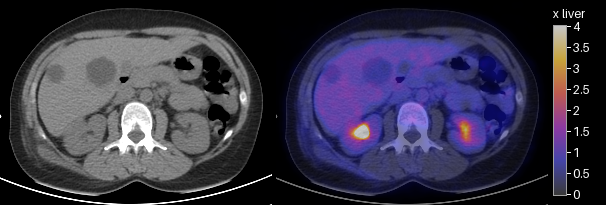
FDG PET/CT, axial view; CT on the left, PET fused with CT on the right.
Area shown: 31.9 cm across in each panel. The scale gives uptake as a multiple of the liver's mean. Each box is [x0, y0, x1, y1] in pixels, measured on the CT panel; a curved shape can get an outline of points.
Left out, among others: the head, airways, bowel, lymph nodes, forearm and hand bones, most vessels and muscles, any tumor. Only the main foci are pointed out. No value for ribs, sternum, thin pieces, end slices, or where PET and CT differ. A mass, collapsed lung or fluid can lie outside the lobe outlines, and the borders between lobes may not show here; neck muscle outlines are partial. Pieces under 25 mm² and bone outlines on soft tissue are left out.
Abdominal level.
The left kidney is at [172, 113, 209, 153], mean uptake 1.2 times the liver's. The right kidney is at [64, 114, 105, 154], mean uptake 1.8 times the liver's. Liver, outline 118,36 156,37 168,41 185,36 200,38 200,41 172,59 148,66 125,62 116,72 114,64 108,59 93,59 86,65 87,77 99,87 105,79 113,77 113,95 94,112 74,119 63,134 52,135 38,112 38,88 42,78 51,72 51,78 54,81 59,80 63,70 52,63 61,50 73,42, here 1.1 times the whole liver's mean. The pancreas is at [131, 67, 174, 85], mean uptake 0.8 times the liver's. Stomach, [172, 54, 201, 80], mean uptake 0.5 times the liver's. The aorta is at [140, 88, 153, 102]. Inferior vena cava at [117, 86, 133, 99]. Left deep back muscles [141, 150, 187, 178]: mean uptake 0.3 times the liver's. Right deep back muscles [86, 152, 133, 178]: mean uptake 0.3 times the liver's. Left psoas at [154, 110, 165, 138]. Right psoas at [108, 113, 118, 138]. Vertebra outline 134,102 147,108 151,118 149,134 165,149 154,146 150,151 144,145 135,149 131,144 127,144 122,152 116,145 105,149 122,137 123,110: mean uptake 1.0 times the liver's. Left rib at [225, 131, 231, 138].
Increased uptake in or close to the left kidney lies at [183, 121, 194, 140]; peak uptake 3.6 times the liver's mean. Increased uptake in or close to the right kidney lies at [73, 122, 93, 139]; peak over 4 x liver, where the scale ends.